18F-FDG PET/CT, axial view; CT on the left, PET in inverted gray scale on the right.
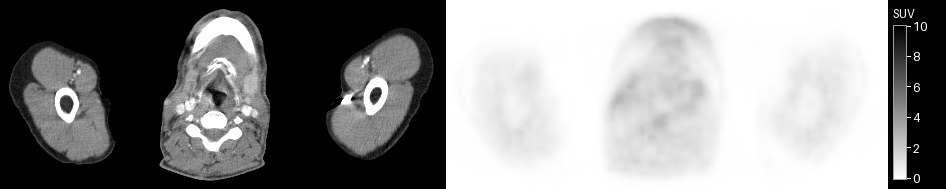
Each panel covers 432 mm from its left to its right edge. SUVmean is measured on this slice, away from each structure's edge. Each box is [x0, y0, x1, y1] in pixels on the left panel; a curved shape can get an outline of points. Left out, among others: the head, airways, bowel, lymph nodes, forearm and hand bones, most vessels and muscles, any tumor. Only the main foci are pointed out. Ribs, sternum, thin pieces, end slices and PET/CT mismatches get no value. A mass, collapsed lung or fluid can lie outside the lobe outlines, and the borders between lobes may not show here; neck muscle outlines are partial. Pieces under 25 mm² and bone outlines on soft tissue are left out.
Level of the middle cervical spine.
The left humerus is at [364, 76, 387, 115], SUVmean 0.9. Right humerus [55, 87, 78, 122]: SUVmean 0.5. Cervical vertebrae (parts of two levels), [202, 111, 226, 127] and [235, 118, 241, 123] and [187, 125, 198, 130] and [230, 128, 240, 132] and outline 187,130 198,131 209,142 217,142 229,131 230,133 240,131 240,137 225,138 217,150 210,150 205,147 200,137 190,135, SUVmean 2.4.
Focal uptake at the level of the middle of the neck, over 4 cm in front of the spine, at [226, 19, 240, 25]: peak SUV 3.0 in this picture. Focal uptake at the level of the middle of the neck, far right of the midline, at [171, 95, 176, 102]: peak SUV 2.9 in this picture.